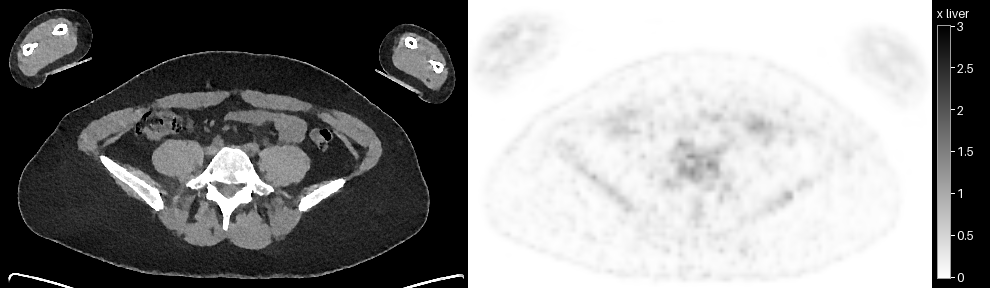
[18F]FDG PET/CT, axial slice; CT on the left, PET in inverted gray scale on the right.
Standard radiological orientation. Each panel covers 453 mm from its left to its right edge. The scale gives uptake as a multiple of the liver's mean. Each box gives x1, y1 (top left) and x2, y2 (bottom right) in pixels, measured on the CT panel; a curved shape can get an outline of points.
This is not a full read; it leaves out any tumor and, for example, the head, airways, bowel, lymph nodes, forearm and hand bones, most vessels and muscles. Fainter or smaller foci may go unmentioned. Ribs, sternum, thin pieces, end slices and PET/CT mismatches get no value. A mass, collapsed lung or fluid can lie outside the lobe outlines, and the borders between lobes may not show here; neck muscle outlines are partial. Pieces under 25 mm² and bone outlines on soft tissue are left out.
Level of the iliac crests.
Left iliac artery: x1=249 y1=142 x2=257 y2=151. The right iliac artery is at x1=214 y1=135 x2=222 y2=145. The left iliac vein is at x1=240 y1=145 x2=253 y2=154. Right iliac vein: x1=204 y1=143 x2=217 y2=154. Left deep back muscles x1=234 y1=208 x2=296 y2=247: mean uptake 0.2 times the liver's. Right deep back muscles, x1=163 y1=197 x2=220 y2=244, mean uptake 0.2 times the liver's. The right gluteus medius is at x1=117 y1=180 x2=137 y2=197. Left psoas x1=258 y1=145 x2=306 y2=184: mean uptake 0.1 times the liver's. The right psoas is at x1=152 y1=140 x2=203 y2=177, mean uptake 0.2 times the liver's. The right iliacus is at x1=130 y1=168 x2=151 y2=182. The left ilium is at outline 344,174 349,174 349,179 343,186 316,202 306,212 299,213 296,210 299,199, mean uptake 0.5 times the liver's. Right ilium, outline 96,148 158,190 165,203 163,210 155,212 129,184 107,169 96,155, mean uptake 0.5 times the liver's. Vertebra x1=202 y1=148 x2=270 y2=193 and x1=193 y1=179 x2=200 y2=186 and outline 210,190 224,202 232,202 239,193 246,190 251,202 236,207 229,214 226,229 222,229 221,211 214,202 205,201: mean uptake 0.8 times the liver's.